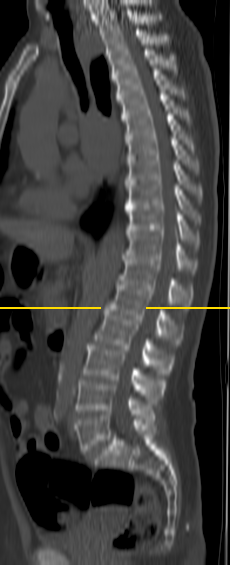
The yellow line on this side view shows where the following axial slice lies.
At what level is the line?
The line runs through the body of L1.
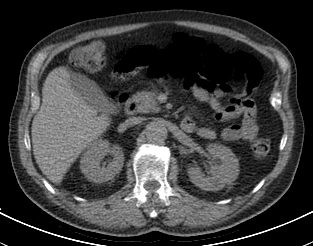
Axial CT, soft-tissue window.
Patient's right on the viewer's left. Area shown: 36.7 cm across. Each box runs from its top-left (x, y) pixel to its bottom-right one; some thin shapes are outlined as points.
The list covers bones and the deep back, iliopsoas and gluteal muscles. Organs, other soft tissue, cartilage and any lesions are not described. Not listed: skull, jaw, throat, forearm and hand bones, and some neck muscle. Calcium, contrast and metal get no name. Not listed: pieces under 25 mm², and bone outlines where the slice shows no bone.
Part of T12 at (150, 211) to (155, 216). L1 at (125, 148) to (177, 206). Left rib 10: (280, 138) to (286, 149). Left rib 11 at (253, 181) to (263, 191). The left rib 12 is at (217, 200) to (230, 204). Right rib 10 at (24, 136) to (29, 149). Right rib 11: (44, 181) to (53, 193). Right rib 12: (73, 195) to (85, 201). The left paraspinal muscles are at (162, 198) to (218, 224). The right paraspinal muscles are at (78, 202) to (147, 225). Left psoas muscle: (172, 165) to (175, 177). Right psoas muscle at (128, 174) to (130, 183).